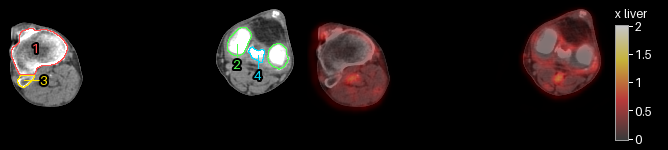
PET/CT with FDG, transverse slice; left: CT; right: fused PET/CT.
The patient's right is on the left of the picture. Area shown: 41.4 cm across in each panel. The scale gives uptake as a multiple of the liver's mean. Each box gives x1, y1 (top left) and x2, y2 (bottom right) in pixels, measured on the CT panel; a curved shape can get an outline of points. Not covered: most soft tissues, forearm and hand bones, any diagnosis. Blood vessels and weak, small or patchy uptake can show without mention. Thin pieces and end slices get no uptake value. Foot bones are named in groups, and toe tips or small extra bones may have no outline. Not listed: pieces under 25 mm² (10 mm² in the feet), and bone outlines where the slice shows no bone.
Knee region.
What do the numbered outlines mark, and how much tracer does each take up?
1: right tibia, mean uptake 0.1 times the liver's
2: left femur, mean uptake 0.1 times the liver's
3: right fibula, mean uptake 0.1 times the liver's
4: left tibia
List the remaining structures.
Left patella: x1=272 y1=11 x2=278 y2=16